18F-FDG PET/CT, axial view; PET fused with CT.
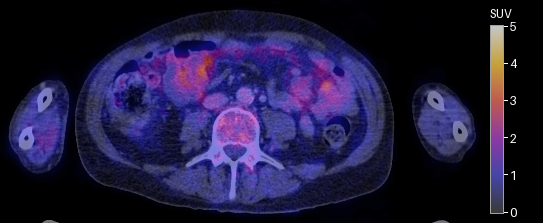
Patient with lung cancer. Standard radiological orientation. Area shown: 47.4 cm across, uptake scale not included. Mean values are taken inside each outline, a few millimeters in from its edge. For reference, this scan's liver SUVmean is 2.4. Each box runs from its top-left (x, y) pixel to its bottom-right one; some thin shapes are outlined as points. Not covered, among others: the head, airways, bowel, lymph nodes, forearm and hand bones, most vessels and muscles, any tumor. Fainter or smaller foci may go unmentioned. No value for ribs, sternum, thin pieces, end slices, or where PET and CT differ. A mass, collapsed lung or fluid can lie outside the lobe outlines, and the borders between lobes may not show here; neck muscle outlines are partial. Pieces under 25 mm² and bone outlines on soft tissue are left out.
The slice passes through the abdomen.
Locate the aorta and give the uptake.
At (236, 87) to (252, 104); SUVmean 1.5, below the liver.
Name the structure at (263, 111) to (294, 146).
Left psoas, SUVmean 0.8.
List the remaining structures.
Left deep back muscles: (240, 167) to (295, 201); SUVmean 0.8
Vertebra: outline (230, 108) (252, 114) (259, 125) (259, 149) (283, 167) (263, 159) (258, 159) (252, 167) (245, 161) (236, 162) (234, 196) (231, 198) (232, 167) (229, 162) (215, 164) (211, 159) (203, 158) (187, 166) (193, 157) (212, 146) (213, 123); SUVmean 1.8
Inferior vena cava: (204, 93) to (228, 109); SUVmean 1.6, below the liver
Right psoas: (183, 111) to (208, 147); SUVmean 0.8
Right deep back muscles: (169, 167) to (229, 199); SUVmean 0.7